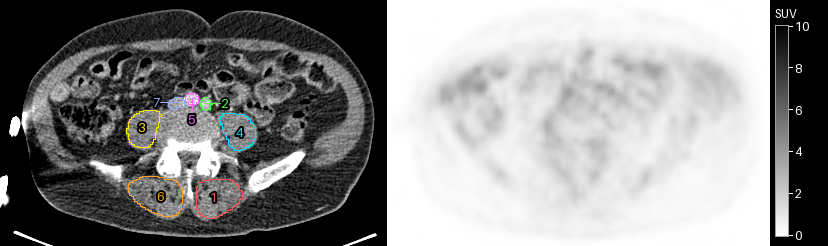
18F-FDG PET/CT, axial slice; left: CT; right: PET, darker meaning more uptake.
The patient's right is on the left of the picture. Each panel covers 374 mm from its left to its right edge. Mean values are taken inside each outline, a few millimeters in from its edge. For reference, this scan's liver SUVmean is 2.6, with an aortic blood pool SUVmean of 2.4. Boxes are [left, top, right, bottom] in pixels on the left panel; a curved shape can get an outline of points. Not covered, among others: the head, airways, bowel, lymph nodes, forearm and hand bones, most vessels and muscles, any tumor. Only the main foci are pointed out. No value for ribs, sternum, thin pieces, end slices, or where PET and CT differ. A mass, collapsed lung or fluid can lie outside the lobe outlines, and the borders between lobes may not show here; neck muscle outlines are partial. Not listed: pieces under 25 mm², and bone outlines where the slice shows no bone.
Lower abdomen, at the iliac crests.
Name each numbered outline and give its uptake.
1: left deep back muscles, SUVmean 0.8
2: left common iliac artery
3: right psoas, SUVmean 1.0
4: left psoas, SUVmean 1.0
5: right common iliac artery
6: right deep back muscles, SUVmean 0.8
7: inferior vena cava
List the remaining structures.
Left ilium: outline 297,150 304,151 304,156 289,173 256,192 248,189 248,180 253,173 276,164; SUVmean 1.2
Right ilium: [89, 160, 121, 181]
Vertebrae (parts of two levels): [157, 140, 236, 173] and [140, 153, 155, 161] and [166, 164, 179, 173] and [197, 165, 208, 173] and [188, 179, 192, 196]; SUVmean 1.9